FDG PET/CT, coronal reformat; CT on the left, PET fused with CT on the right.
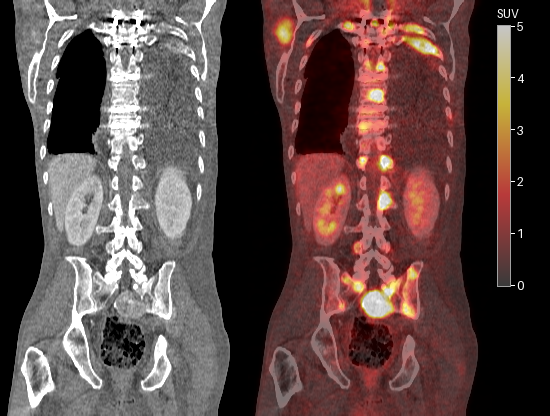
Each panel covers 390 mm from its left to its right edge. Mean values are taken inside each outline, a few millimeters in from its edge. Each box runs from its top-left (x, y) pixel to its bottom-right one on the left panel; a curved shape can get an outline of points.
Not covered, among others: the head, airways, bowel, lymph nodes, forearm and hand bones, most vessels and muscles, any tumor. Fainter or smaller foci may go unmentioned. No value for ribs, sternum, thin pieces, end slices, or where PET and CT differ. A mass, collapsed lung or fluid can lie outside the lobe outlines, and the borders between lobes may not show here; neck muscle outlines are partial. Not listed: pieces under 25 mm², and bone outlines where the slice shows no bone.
The plane lies in the back part of the trunk.
The left kidney is at (155, 169) to (190, 237), SUVmean 1.8. The right kidney is at (64, 176) to (102, 244), SUVmean 2.1. The liver is at (48, 156) to (96, 229), SUVmean 1.2. The right lower lobe is at (48, 58) to (105, 153), SUVmean 0.4. The right upper lobe is at (57, 30) to (102, 76), SUVmean 0.4. The left deep back muscles are at (146, 230) to (156, 258) and (133, 0) to (146, 6), SUVmean 1.5. Right deep back muscles at (104, 0) to (113, 10). The left gluteus maximus is at (183, 304) to (218, 413), SUVmean 0.5. Left gluteus medius, (172, 268) to (190, 327), SUVmean 0.5. The right gluteus medius is at (23, 262) to (72, 348), SUVmean 0.4. Right gluteus minimus: (38, 343) to (44, 346). The left ilium is at (153, 260) to (175, 318), SUVmean 2.0 outside the focus. Left hip bone, (141, 335) to (170, 391), SUVmean 0.5. Right ilium, acetabulum and ischium (64, 257) to (101, 389): SUVmean 0.8. Sacrum, (92, 272) to (117, 310) and (133, 277) to (154, 312) and (113, 296) to (134, 310), SUVmean 1.4 away from the foci. The right femur is at (21, 347) to (53, 408), SUVmean 0.3. Left scapula: outline (205, 0) (215, 1) (211, 4) (200, 24) (200, 33) (204, 41) (206, 58) (205, 78) (202, 80) (201, 73) (204, 70) (204, 58) (199, 30) (195, 25) (183, 25) (176, 20) (176, 17) (179, 17) (187, 24) (198, 22) (204, 12). The right scapula is at outline (44, 0) (48, 0) (53, 10) (59, 17) (69, 17) (70, 15) (76, 16) (75, 18) (70, 18) (69, 20) (54, 21) (47, 30) (44, 48) (41, 57) (39, 58) (38, 70) (34, 81) (34, 100) (33, 102) (31, 102) (28, 96) (29, 64) (31, 63) (34, 52) (40, 51) (43, 46) (43, 41) (49, 23) (49, 17), SUVmean 0.8. Vertebrae (parts of 14 levels), (106, 30) to (122, 38) and (125, 37) to (131, 46) and (115, 39) to (122, 48) and (113, 54) to (122, 70) and (127, 54) to (136, 70) and (113, 71) to (136, 87) and (111, 88) to (135, 102) and (109, 103) to (136, 117) and (111, 120) to (136, 136) and (111, 137) to (136, 153) and (132, 156) to (137, 170) and (111, 157) to (119, 170) and (111, 176) to (117, 190) and (132, 176) to (141, 190) and (108, 195) to (122, 222) and (128, 195) to (148, 222) and (95, 217) to (141, 248) and outline (111, 240) (114, 255) (122, 249) (125, 251) (127, 249) (140, 260) (140, 267) (135, 267) (124, 256) (113, 269) (109, 265) (109, 260) (113, 255) (106, 248) (106, 244) and (138, 242) to (141, 252) and outline (108, 260) (107, 265) (111, 270) (115, 270) (116, 272) (119, 272) (120, 270) (121, 272) (120, 276) (115, 280) (109, 274) (109, 272) (106, 271) (105, 266) and (129, 266) to (145, 282), SUVmean 1.6 outside the foci. The right ribs are at (87, 22) to (104, 33) and (59, 30) to (73, 46) and (104, 37) to (110, 44) and (110, 52) to (114, 63) and (51, 56) to (58, 70) and (107, 67) to (113, 78) and (46, 81) to (52, 93) and (46, 101) to (51, 111) and (107, 116) to (111, 125) and (43, 120) to (49, 132) and (41, 146) to (44, 158) and (108, 161) to (110, 166) and (43, 172) to (47, 183) and (48, 202) to (51, 214). The left ribs are at outline (161, 22) (164, 26) (165, 24) (167, 28) (169, 26) (171, 28) (178, 28) (183, 32) (186, 38) (176, 35) (175, 33) (170, 33) (166, 29) (164, 31) (162, 29) (155, 31) (148, 27) (150, 24) (155, 24) (154, 27) (158, 28) and (142, 36) to (156, 44) and (164, 43) to (193, 59) and (136, 52) to (141, 61) and (191, 66) to (198, 80) and (195, 88) to (200, 102) and (135, 99) to (138, 106) and (197, 107) to (202, 119) and (136, 116) to (140, 123) and (199, 131) to (204, 147) and (138, 135) to (142, 143) and (198, 156) to (202, 171) and (139, 159) to (144, 168) and (197, 186) to (200, 200).
Increased uptake in or close to the right kidney lies at (89, 186) to (93, 192); peak above SUV 5, the top of the scale.
Focal uptake at the edge of the sacrum, at (114, 289) to (145, 316): peak above SUV 5, the top of the scale. There is a focus of increased uptake at the edge of the spine (peak above SUV 5, the top of the scale), at (131, 193) to (141, 207). A focus of increased uptake lies in the spine, at (121, 88) to (135, 100); peak above SUV 5, the top of the scale. There is a focus of increased uptake at the edge of the spine (peak above SUV 5, the top of the scale), at (131, 156) to (141, 168). Focal uptake at the edge of the spine, at (129, 64) to (135, 70): peak above SUV 5, the top of the scale. There is a focus of increased uptake at the edge of a left rib (peak above SUV 5, the top of the scale), at (156, 36) to (187, 55). At the edge of a vertebra, degenerative change or muscle can take up FDG; infection, inflammation or a tumor can look the same.